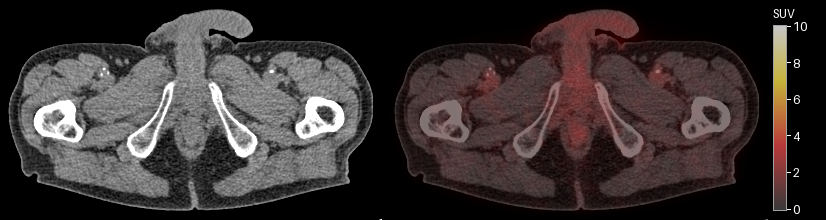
[18F]FDG PET/CT, axial view; CT on the left, PET fused with CT on the right.
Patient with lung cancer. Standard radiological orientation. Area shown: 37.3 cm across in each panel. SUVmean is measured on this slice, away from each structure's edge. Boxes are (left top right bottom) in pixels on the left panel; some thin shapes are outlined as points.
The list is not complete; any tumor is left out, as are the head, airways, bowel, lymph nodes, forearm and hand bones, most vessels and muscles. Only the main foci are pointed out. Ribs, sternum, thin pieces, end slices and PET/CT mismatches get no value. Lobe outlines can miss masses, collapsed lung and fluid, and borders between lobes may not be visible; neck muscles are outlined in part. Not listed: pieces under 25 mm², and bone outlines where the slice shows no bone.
Pelvis.
Left gluteus maximus, (217 143 333 196), SUVmean about 0.5. The right gluteus maximus is at (49 148 167 194), SUVmean about 0.5. The left inferior pubic (ischiopubic) ramus and ischium are at outline 212,82 221,91 228,113 256,137 256,145 247,156 237,154 229,142 228,132 212,101 209,90, SUVmean about 0.7. Right inferior pubic (ischiopubic) ramus and ischium, outline 171,82 174,83 173,91 157,129 156,142 147,156 138,158 129,150 128,137 154,116 163,91, SUVmean about 0.6. The left femur is at (296 96 344 138), SUVmean about 0.5. The right femur is at (34 100 81 141), SUVmean about 0.6.